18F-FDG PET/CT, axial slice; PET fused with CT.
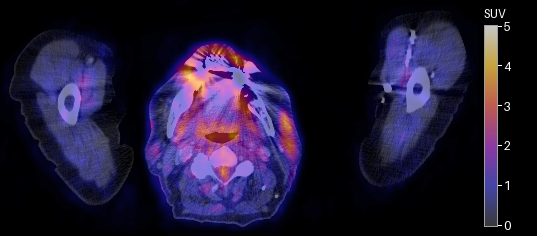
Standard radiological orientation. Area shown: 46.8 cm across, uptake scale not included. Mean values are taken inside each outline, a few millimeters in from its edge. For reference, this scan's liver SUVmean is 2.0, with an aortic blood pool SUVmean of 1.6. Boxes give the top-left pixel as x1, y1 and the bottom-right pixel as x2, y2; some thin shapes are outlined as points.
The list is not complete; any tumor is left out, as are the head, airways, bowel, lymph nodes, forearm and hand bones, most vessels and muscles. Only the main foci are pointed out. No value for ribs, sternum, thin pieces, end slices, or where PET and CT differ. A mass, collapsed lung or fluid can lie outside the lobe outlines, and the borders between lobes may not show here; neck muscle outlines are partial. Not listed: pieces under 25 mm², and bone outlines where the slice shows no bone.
Level of the middle cervical spine.
Left humerus, x1=406 y1=67 x2=429 y2=112, SUVmean 0.8. Right humerus x1=58 y1=83 x2=80 y2=124: SUVmean 0.8. Cervical vertebrae (parts of two levels): x1=211 y1=147 x2=235 y2=164 and x1=191 y1=153 x2=217 y2=176 and x1=239 y1=161 x2=250 y2=166 and x1=231 y1=167 x2=252 y2=178 and x1=199 y1=171 x2=209 y2=176.
There is a focus of increased uptake at the level of the middle of the neck, over 4 cm in front of the spine (peak SUV 4.0 in this picture), at x1=181 y1=61 x2=206 y2=96. There is a focus of increased uptake at the level of the middle of the neck, over 4 cm in front of the spine (peak SUV 3.9 in this picture), at x1=228 y1=52 x2=245 y2=66. Focal uptake at the level of the middle of the neck, near the midline, in front of the spine, at x1=198 y1=123 x2=238 y2=142: peak SUV 3.9 in this picture. A focus of increased uptake lies at the level of the middle of the neck, far left of the midline, at x1=281 y1=115 x2=293 y2=152; peak SUV 3.7 in this picture. A focus of increased uptake lies at the level of the middle of the neck, over 4 cm in front of the spine, near the midline, at x1=209 y1=46 x2=226 y2=54; peak SUV 3.5 in this picture. Focal uptake at the level of the middle of the neck, over 4 cm in front of the spine, at x1=236 y1=93 x2=250 y2=116: peak SUV 3.4 in this picture.